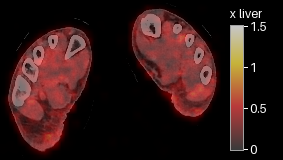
[18F]FDG PET/CT, axial view; fused image.
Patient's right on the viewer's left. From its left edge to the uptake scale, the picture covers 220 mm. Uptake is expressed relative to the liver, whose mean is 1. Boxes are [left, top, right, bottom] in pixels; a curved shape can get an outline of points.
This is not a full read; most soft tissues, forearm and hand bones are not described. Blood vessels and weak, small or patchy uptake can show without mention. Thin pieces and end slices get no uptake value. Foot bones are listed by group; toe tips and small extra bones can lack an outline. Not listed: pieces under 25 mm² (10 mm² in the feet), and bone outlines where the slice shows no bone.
Ankle or foot level.
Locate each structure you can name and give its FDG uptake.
Left metatarsals [141, 14, 160, 37] and [195, 46, 211, 85] and [186, 34, 194, 47] and [173, 23, 182, 33]: about 0.1 x liver. Right metatarsals outline 52,34 57,35 56,47 45,48 36,82 31,83 31,90 23,102 15,105 12,99 15,78 24,60 35,46 45,46 and [63, 34, 85, 60]: about 0.2 x liver.